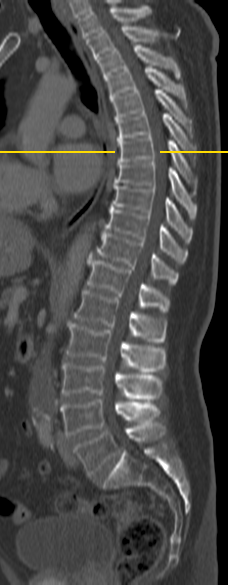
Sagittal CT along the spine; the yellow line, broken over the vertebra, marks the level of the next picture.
The line crosses the T7 vertebral body.
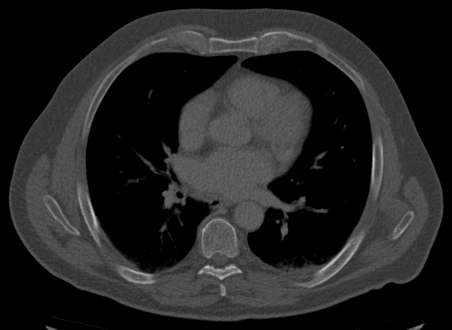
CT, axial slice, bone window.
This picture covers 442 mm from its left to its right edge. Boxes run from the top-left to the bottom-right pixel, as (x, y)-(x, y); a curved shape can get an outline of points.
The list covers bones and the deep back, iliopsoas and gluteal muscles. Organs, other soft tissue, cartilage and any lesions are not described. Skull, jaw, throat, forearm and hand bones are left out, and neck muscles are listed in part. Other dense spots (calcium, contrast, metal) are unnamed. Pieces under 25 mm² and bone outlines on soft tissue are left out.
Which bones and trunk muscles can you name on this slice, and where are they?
Anatomy:
Part of T6: (219, 283)-(225, 295)
T7: (201, 218)-(237, 257) and (198, 266)-(241, 278)
Left rib 5: outline (330, 55) (334, 55) (348, 65) (353, 72) (357, 73) (358, 77) (362, 79) (363, 89) (359, 89) (342, 69) (327, 58)
Left rib 6: (370, 136)-(382, 198)
Left rib 7: outline (361, 233) (363, 235) (357, 248) (342, 268) (317, 285) (295, 285) (311, 281) (318, 270) (331, 263)
Right rib 5: outline (132, 55) (135, 55) (132, 60) (120, 70) (104, 92) (88, 131) (82, 134) (90, 104) (102, 82) (113, 69)
Right rib 6: outline (79, 187) (86, 193) (94, 212) (100, 246) (82, 214) (78, 197)
Right rib 7: (119, 267)-(155, 283)
Sternum: (208, 37)-(258, 52)
Left scapula: (392, 211)-(413, 237)
Right scapula: outline (48, 195) (55, 200) (63, 216) (77, 231) (77, 234) (67, 230) (49, 211) (44, 202) (44, 197)
Left paraspinal muscles: (229, 276)-(275, 297)
Right paraspinal muscles: (167, 276)-(215, 297)